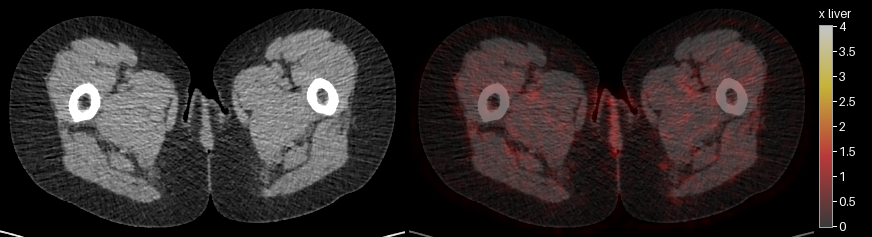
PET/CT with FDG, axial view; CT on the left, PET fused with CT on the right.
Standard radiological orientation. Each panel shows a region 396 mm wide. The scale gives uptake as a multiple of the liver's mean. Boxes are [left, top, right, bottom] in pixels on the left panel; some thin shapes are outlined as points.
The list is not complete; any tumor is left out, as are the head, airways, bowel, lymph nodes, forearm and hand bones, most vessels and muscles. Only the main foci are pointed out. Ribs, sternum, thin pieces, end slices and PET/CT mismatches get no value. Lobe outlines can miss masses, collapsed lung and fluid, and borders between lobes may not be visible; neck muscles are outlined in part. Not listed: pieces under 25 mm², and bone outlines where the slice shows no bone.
Upper thighs.
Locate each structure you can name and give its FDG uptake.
| Structure | Location | Uptake |
|---|---|---|
| left gluteus maximus | [273, 123, 346, 193] | mean uptake 0.2 times the liver's |
| right gluteus maximus | [62, 136, 155, 199] | mean uptake 0.2 times the liver's |
| left femur | [307, 77, 338, 115] | mean uptake 0.3 times the liver's |
| right femur | [69, 83, 99, 121] | mean uptake 0.2 times the liver's |